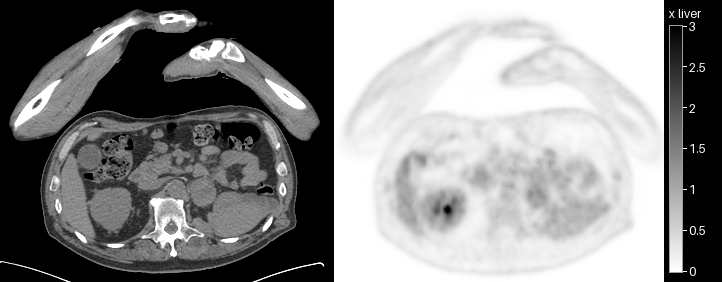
PET/CT with FDG, axial view; CT on the left, PET in inverted gray scale on the right.
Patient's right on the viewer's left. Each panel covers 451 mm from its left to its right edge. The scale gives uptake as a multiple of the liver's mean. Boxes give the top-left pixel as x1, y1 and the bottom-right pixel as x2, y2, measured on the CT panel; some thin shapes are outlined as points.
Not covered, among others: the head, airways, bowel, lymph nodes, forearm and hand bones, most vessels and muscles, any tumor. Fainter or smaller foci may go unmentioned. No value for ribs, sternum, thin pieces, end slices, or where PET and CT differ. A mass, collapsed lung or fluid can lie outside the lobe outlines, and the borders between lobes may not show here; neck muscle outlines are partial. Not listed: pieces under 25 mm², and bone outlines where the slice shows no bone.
Abdomen.
[{"structure": "gallbladder", "location": "x1=77 y1=144 x2=101 y2=169", "uptake": "mean uptake 0.9 times the liver's"}, {"structure": "right kidney", "location": "x1=90 y1=188 x2=130 y2=230", "uptake": "mean uptake 1.4 times the liver's"}, {"structure": "liver", "location": "x1=60 y1=153 x2=96 y2=240 and x1=87 y1=130 x2=107 y2=142", "uptake": "mean uptake on this slice 0.9 times the whole liver's mean"}, {"structure": "pancreas", "location": "x1=141 y1=154 x2=169 y2=176", "uptake": "mean uptake 0.7 times the liver's"}, {"structure": "spleen", "location": "x1=205 y1=200 x2=267 y2=236", "uptake": "mean uptake 0.8 times the liver's"}, {"structure": "aorta", "location": "x1=166 y1=179 x2=185 y2=197", "uptake": "mean uptake 0.8 times the liver's"}, {"structure": "inferior vena cava", "location": "x1=139 y1=178 x2=158 y2=189", "uptake": "mean uptake 0.8 times the liver's"}, {"structure": "left deep back muscles", "location": "x1=177 y1=238 x2=222 y2=258", "uptake": "mean uptake 0.2 times the liver's"}, {"structure": "right deep back muscles", "location": "x1=115 y1=241 x2=168 y2=260", "uptake": "mean uptake 0.2 times the liver's"}, {"structure": "right psoas", "location": "x1=148 y1=220 x2=151 y2=226"}, {"structure": "vertebra", "location": "x1=143 y1=199 x2=202 y2=255", "uptake": "mean uptake 0.6 times the liver's"}, {"structure": "right ribs", "location": "x1=50 y1=176 x2=57 y2=189 and x1=56 y1=199 x2=61 y2=212 and x1=75 y1=232 x2=86 y2=242 and x1=108 y1=244 x2=122 y2=246"}, {"structure": "left ribs", "location": "x1=278 y1=163 x2=287 y2=175 and x1=280 y1=184 x2=285 y2=195 and x1=263 y1=217 x2=271 y2=230 and x1=222 y1=238 x2=237 y2=241"}]
Increased uptake in or close to the right kidney lies at x1=109 y1=205 x2=117 y2=214; peak above 3 times the liver's mean, the top of the scale.